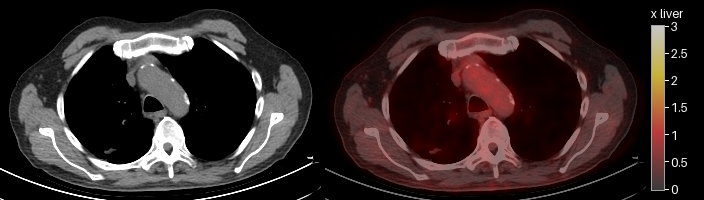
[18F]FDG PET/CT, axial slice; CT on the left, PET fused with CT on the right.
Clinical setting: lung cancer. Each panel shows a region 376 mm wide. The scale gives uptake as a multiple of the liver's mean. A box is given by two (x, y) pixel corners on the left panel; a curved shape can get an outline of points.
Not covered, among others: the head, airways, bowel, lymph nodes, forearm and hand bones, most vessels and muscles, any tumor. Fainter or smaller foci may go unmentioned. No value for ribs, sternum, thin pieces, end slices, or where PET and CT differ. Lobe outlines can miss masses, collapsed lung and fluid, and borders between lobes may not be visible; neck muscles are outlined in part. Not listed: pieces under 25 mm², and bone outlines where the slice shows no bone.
The slice passes through the chest.
Structures:
- Lower lobe of the left lung: (186, 136)-(241, 158); about 0.2 x liver
- Lower lobe of the right lung: (109, 145)-(149, 162)
- Upper lobe of the left lung: (155, 39)-(255, 139); about 0.2 x liver
- Upper lobe of the right lung: (64, 47)-(153, 160); about 0.2 x liver
- Aorta: (140, 66)-(187, 115); about 0.8 x liver
- Left paraspinal muscles: (174, 162)-(193, 175)
- Right paraspinal muscles: (142, 163)-(166, 176); about 0.3 x liver
- Left scapula: outline (273, 113) (281, 113) (282, 118) (271, 126) (263, 146) (245, 161) (239, 171) (236, 171) (235, 169) (264, 142) (268, 132) (270, 117)
- Right scapula: outline (47, 127) (53, 131) (55, 144) (68, 161) (102, 177) (93, 179) (83, 170) (65, 160) (55, 148) (51, 138) (40, 132) (41, 128)
- Sternum: (127, 33)-(179, 55)
- Vertebrae (parts of two levels): (155, 117)-(181, 141) and outline (168, 139) (177, 140) (178, 149) (189, 157) (194, 165) (191, 166) (181, 159) (172, 162) (158, 160) (147, 169) (143, 168) (145, 162) (158, 151) (160, 142) and (166, 162)-(172, 177)
- Right ribs: (72, 52)-(91, 75) and (58, 96)-(63, 119) and (66, 130)-(81, 150) and outline (153, 141) (156, 144) (153, 154) (138, 167) (106, 169) (91, 160) (116, 165) (127, 164) (146, 154)
- Left ribs: (215, 41)-(237, 59) and (252, 72)-(260, 89) and (255, 99)-(262, 117) and (235, 130)-(253, 155) and (180, 138)-(190, 157)